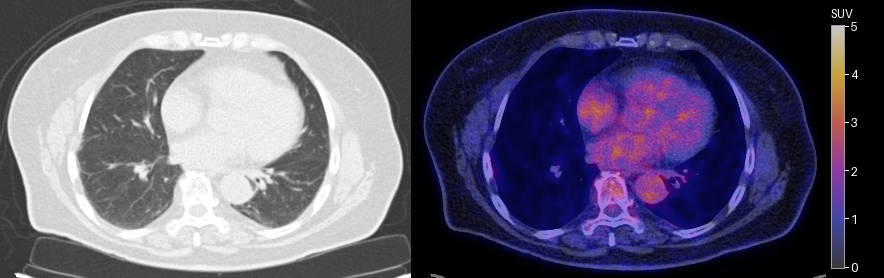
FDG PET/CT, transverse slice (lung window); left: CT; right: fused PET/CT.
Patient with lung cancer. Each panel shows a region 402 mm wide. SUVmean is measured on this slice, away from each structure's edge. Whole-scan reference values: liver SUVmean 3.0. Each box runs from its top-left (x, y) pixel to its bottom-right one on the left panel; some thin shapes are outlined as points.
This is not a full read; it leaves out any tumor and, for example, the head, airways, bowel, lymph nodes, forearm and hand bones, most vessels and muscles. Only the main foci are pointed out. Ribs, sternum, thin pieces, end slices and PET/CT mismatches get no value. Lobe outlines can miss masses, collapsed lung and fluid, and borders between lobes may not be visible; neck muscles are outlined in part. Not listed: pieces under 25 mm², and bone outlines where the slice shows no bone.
Thoracic level.
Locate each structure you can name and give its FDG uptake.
| Structure | Location | Uptake |
|---|---|---|
| left lower lobe | (231, 159) to (328, 228) | SUVmean 0.8, well below the liver |
| right lower lobe | (78, 147) to (182, 229) | SUVmean 0.7, well below the liver |
| right middle lobe | (80, 49) to (203, 151) | SUVmean 0.6, well below the liver |
| left upper lobe | outline (268, 52) (282, 52) (293, 59) (316, 89) (327, 119) (328, 161) (319, 158) (277, 160) (292, 148) (303, 132) (305, 109) (284, 72) (283, 64) | SUVmean 0.5, well below the liver |
| myocardium | outline (272, 85) (289, 89) (296, 95) (300, 107) (299, 125) (287, 148) (270, 158) (256, 158) (249, 147) (269, 147) (286, 131) (288, 103) (281, 97) (272, 97) (247, 117) (233, 107) | SUVmean 1.3, below the liver |
| left atrium | (175, 130) to (247, 168) | SUVmean 2.2, below the liver |
| right atrium | (160, 82) to (202, 131) | SUVmean 2.2, below the liver |
| left ventricle | (226, 98) to (288, 148) | SUVmean 2.0, below the liver |
| right ventricle | (200, 67) to (272, 106) | SUVmean 1.7, below the liver |
| aorta | (220, 172) to (251, 201) and (206, 109) to (223, 128) | SUVmean 2.3, below the liver |
| left deep back muscles | (203, 227) to (245, 245) | SUVmean 0.8 |
| right deep back muscles | (152, 227) to (191, 248) | SUVmean 1.1 |
| sternum | (200, 38) to (222, 46) | - |
| vertebrae (parts of two levels) | (168, 175) to (228, 234) and (194, 233) to (199, 245) | SUVmean 2.0 |
| right ribs | (80, 95) to (91, 131) and (69, 153) to (76, 181) and (78, 196) to (99, 225) and (121, 229) to (151, 237) | - |
| left ribs | (315, 81) to (333, 128) and (329, 149) to (339, 174) and (311, 187) to (328, 215) and (258, 224) to (297, 237) | - |